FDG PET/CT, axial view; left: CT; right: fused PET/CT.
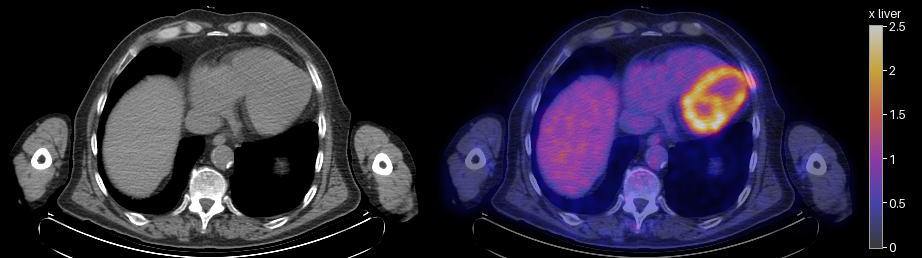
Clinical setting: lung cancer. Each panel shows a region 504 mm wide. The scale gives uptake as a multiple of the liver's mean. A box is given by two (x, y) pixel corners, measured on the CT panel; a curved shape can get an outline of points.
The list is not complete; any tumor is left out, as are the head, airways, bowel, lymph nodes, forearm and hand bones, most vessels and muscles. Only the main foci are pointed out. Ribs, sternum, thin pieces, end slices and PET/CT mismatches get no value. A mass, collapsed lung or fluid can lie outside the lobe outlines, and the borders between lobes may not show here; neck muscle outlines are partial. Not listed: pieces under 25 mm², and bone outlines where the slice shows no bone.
Lower chest and upper abdomen.
Liver (102, 76)-(183, 194): mean uptake on this slice 1.0 times the whole liver's mean. Left lower lobe, (230, 122)-(318, 216), mean uptake 0.2 times the liver's. Right lower lobe outline (192, 137) (202, 140) (202, 148) (188, 170) (185, 186) (169, 210) (155, 214) (130, 210) (111, 196) (98, 169) (98, 156) (104, 178) (116, 192) (133, 199) (151, 198) (163, 192) (173, 179) (180, 143) and outline (107, 99) (112, 99) (114, 102) (105, 115) (98, 147) (98, 126) (100, 125) (102, 111) (104, 110): mean uptake 0.4 times the liver's. Right middle lobe, outline (161, 48) (168, 48) (176, 56) (176, 72) (157, 70) (143, 73) (114, 100) (107, 98) (115, 80) (139, 53) (146, 49), mean uptake 0.2 times the liver's. Spleen at (276, 161)-(283, 170). Myocardium, outline (292, 67) (302, 71) (310, 81) (311, 93) (306, 106) (281, 131) (272, 134) (256, 132) (242, 116) (242, 97) (266, 75), mean uptake 1.9 times the liver's. The right atrium is at (189, 66)-(230, 115), mean uptake 0.7 times the liver's. Left ventricle (251, 75)-(304, 122): mean uptake 1.4 times the liver's. Right ventricle (218, 48)-(292, 98): mean uptake 0.8 times the liver's. Aorta, (211, 146)-(233, 168), mean uptake 0.7 times the liver's. The inferior vena cava is at (186, 111)-(220, 133), mean uptake 0.6 times the liver's. Left deep back muscles (209, 217)-(253, 236): mean uptake 0.3 times the liver's. Right deep back muscles, (154, 215)-(200, 235), mean uptake 0.4 times the liver's. The left humerus is at (373, 153)-(391, 174), mean uptake 0.2 times the liver's. Right humerus, (32, 148)-(51, 169), mean uptake 0.2 times the liver's. Vertebrae (parts of two levels): (189, 168)-(224, 209) and (191, 209)-(222, 231). The right ribs are at (117, 57)-(129, 71) and (97, 94)-(105, 112) and (91, 135)-(96, 155) and (95, 174)-(106, 194) and (179, 196)-(189, 210) and (125, 213)-(148, 224). Left ribs: (308, 65)-(321, 91) and (318, 114)-(325, 137) and (315, 152)-(322, 171) and (303, 186)-(315, 207) and (224, 197)-(233, 209) and (264, 217)-(287, 228).